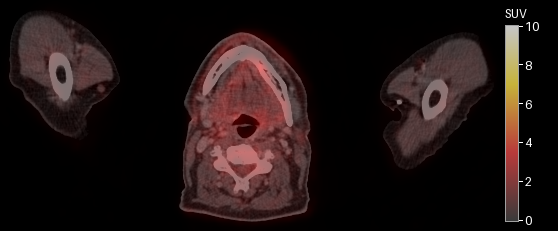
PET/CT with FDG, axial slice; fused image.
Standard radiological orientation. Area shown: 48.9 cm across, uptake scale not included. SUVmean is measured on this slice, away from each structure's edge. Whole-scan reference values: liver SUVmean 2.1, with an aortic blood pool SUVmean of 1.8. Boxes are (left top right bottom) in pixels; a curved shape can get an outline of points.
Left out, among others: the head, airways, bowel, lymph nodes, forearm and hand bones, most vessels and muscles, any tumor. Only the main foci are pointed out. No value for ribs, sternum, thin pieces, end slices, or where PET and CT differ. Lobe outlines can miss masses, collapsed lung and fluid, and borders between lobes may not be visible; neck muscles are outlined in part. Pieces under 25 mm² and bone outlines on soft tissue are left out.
Level of the middle cervical spine.
Structures:
Left humerus: (422 79 447 119); SUVmean 0.6
Right humerus: (49 52 72 100); SUVmean 0.5
Cervical vertebra: outline 242,144 252,148 257,158 264,159 271,168 249,177 248,188 235,192 234,177 215,167 219,157 211,152 217,145 230,169 243,178 257,168 257,163 237,163 228,158 228,149 and (265 150 273 158); SUVmean 2.0